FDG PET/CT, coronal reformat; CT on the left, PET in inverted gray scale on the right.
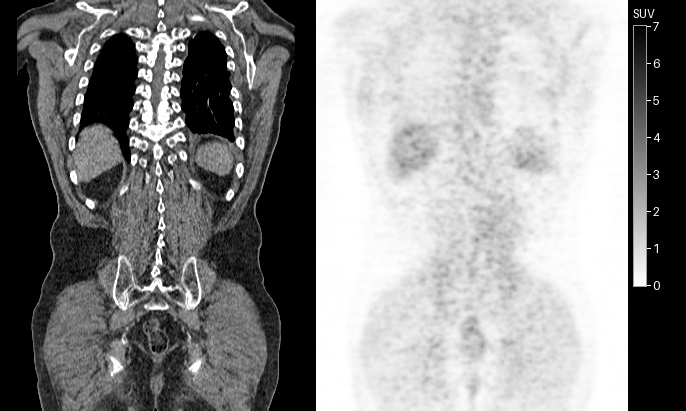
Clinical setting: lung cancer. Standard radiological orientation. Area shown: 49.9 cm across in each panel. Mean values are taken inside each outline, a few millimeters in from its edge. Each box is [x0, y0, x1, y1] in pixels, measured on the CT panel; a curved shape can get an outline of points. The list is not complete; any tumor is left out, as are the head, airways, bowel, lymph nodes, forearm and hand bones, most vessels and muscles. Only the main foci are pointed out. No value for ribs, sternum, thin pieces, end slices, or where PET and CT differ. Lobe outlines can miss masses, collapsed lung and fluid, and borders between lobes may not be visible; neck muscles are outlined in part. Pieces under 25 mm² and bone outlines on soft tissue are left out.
The plane lies in the back part of the trunk.
| Structure | Location | Uptake |
|---|---|---|
| liver | [74, 126, 121, 181] | SUVmean 2.0 |
| left lower lobe | [181, 58, 234, 140] | SUVmean 0.6, well below the liver |
| right lower lobe | [80, 58, 137, 160] | SUVmean 0.8, below the liver |
| left upper lobe | [188, 32, 225, 63] | SUVmean 0.5, well below the liver |
| right upper lobe | [99, 34, 137, 61] | SUVmean 0.6, well below the liver |
| spleen | [195, 143, 232, 175] | SUVmean 1.9, similar to the liver |
| left deep back muscles | [164, 165, 206, 275] and [164, 0, 184, 27] | SUVmean 1.4 |
| right deep back muscles | [113, 169, 156, 281] and [135, 0, 156, 29] | SUVmean 1.1 |
| left gluteus maximus | [196, 280, 262, 410] | SUVmean 0.9 |
| right gluteus maximus | [47, 280, 106, 410] | SUVmean 0.8 |
| left gluteus medius | [197, 259, 217, 286] | SUVmean 1.0 |
| right gluteus medius | [97, 257, 114, 284] | SUVmean 1.1 |
| left ilium | [181, 257, 199, 307] | SUVmean 1.6 |
| left ischium | [188, 358, 201, 372] | - |
| right ilium | [112, 255, 132, 309] | SUVmean 1.6 |
| right ischium | [110, 357, 121, 374] | - |
| sacrum | [124, 278, 189, 309] | SUVmean 1.1 |
| left scapula | outline 239,2 246,2 246,8 237,14 236,12 233,14 231,20 234,29 242,34 245,52 251,56 254,64 250,87 247,80 243,41 234,31 229,19 223,12 218,10 230,11 236,8 | SUVmean 1.0 |
| right scapula | outline 91,24 92,27 90,29 85,29 79,36 75,57 70,67 65,57 65,53 68,49 75,48 80,32 and outline 78,2 85,2 90,8 105,9 106,12 103,12 100,15 98,20 94,23 97,20 94,13 88,12 87,10 82,10 81,8 77,7 | SUVmean 0.8 |
| vertebrae (parts of 18 levels) | [158, 0, 163, 5] and [157, 9, 162, 18] and [157, 21, 165, 31] and [140, 28, 149, 38] and [152, 28, 180, 44] and [143, 43, 157, 57] and [164, 45, 175, 55] and [147, 56, 154, 67] and [165, 56, 170, 68] and [144, 69, 151, 82] and [164, 71, 170, 83] and [141, 86, 150, 98] and [161, 86, 170, 104] and [140, 101, 152, 123] and [157, 103, 171, 123] and [135, 122, 174, 140] and [166, 137, 175, 145] and [136, 141, 147, 149] and [153, 145, 162, 159] and [168, 154, 175, 162] and [139, 158, 146, 166] and [155, 161, 161, 175] and [168, 171, 172, 179] and [145, 173, 148, 181] and [157, 180, 162, 192] and [157, 197, 163, 211] and [158, 218, 164, 230] and [157, 235, 163, 247] and [155, 248, 161, 264] and [151, 266, 158, 277] | SUVmean 1.5 |
| right ribs | [127, 28, 139, 37] and [100, 30, 114, 38] and [136, 41, 142, 52] and [90, 43, 98, 53] and [139, 54, 145, 63] and [84, 60, 92, 70] and [138, 68, 145, 78] and [79, 77, 87, 87] and [136, 84, 143, 93] and [76, 94, 82, 104] and [133, 101, 140, 110] and [73, 113, 79, 125] and [129, 118, 137, 128] and [69, 137, 74, 149] and [129, 137, 137, 145] and [130, 154, 136, 164] and [70, 171, 76, 183] and [120, 186, 126, 194] and [85, 199, 93, 207] | - |
| left ribs | [191, 15, 203, 20] and [181, 28, 189, 38] and [216, 32, 225, 38] and [177, 43, 184, 50] and [226, 47, 232, 57] and [172, 58, 180, 67] and [227, 62, 234, 70] and [171, 73, 178, 80] and [170, 86, 178, 95] and [230, 88, 237, 97] and [233, 101, 240, 113] and [172, 101, 179, 112] and [235, 118, 241, 130] and [174, 118, 183, 127] and [176, 131, 184, 140] and [237, 137, 243, 147] and [179, 150, 185, 160] and [236, 163, 242, 177] and [190, 180, 199, 189] and [227, 190, 232, 200] | - |